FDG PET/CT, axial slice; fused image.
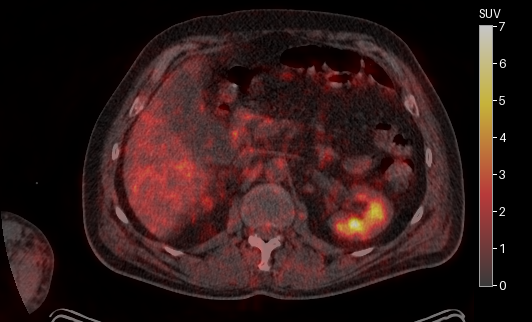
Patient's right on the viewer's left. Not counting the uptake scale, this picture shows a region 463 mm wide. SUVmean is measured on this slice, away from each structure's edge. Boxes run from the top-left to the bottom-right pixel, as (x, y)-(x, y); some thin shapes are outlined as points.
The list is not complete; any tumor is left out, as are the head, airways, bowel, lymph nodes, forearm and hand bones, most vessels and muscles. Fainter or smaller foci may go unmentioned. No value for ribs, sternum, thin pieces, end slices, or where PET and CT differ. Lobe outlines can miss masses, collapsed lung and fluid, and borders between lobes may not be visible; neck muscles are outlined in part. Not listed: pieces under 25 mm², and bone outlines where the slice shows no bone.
Abdomen.
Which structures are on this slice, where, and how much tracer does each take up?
On this slice:
- Gallbladder: (174, 101)-(223, 155); SUVmean about 0.6, well below the liver
- Left kidney: (328, 185)-(393, 240); SUVmean about 3.0, above the liver
- Right kidney: (201, 199)-(213, 208)
- Liver: (123, 59)-(217, 237); SUVmean about 1.7
- Pancreas: (251, 119)-(279, 138); SUVmean about 0.9, below the liver
- Aorta: (264, 157)-(289, 180); SUVmean about 1.2, below the liver
- Inferior vena cava: (234, 149)-(254, 166); SUVmean about 1.0, below the liver
- Left deep back muscles: (274, 245)-(347, 286); SUVmean about 0.7
- Right deep back muscles: (183, 245)-(257, 283); SUVmean about 0.7
- Left psoas: (297, 202)-(307, 232)
- Right psoas: (228, 204)-(239, 231)
- Vertebra: outline (255, 237) (265, 244) (272, 240) (280, 243) (269, 252) (266, 261) (268, 269) (259, 268) (262, 260) (261, 249) (258, 246) (250, 245) (250, 241)
- Right ribs: (131, 98)-(142, 114) and (112, 144)-(117, 158) and (115, 207)-(126, 221) and (164, 247)-(180, 254)
- Left ribs: (405, 96)-(417, 114) and (426, 149)-(431, 164) and (412, 207)-(422, 221) and (352, 247)-(373, 255)
On PET there is increased uptake at (348, 218)-(363, 231) and (369, 204)-(381, 218), in or next to the left kidney (brightest of these: peak SUV 6.7 in this picture).